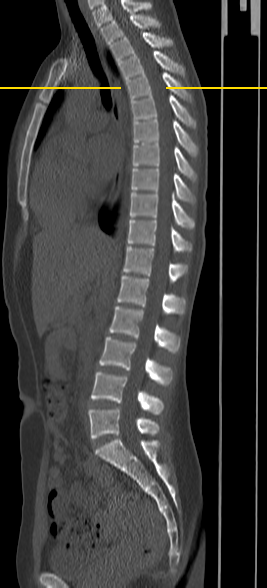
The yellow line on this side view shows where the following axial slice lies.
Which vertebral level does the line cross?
The slice is at T5.
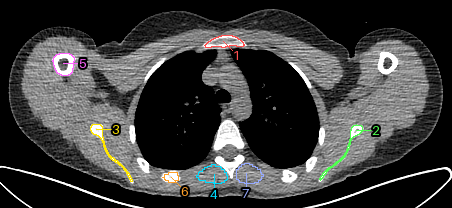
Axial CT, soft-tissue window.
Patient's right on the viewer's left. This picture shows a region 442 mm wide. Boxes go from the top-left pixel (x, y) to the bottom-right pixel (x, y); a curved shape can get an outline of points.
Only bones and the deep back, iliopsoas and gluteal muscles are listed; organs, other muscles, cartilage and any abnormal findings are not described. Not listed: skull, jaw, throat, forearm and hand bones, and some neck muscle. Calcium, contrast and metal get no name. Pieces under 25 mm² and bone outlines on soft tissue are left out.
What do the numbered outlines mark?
1: sternum
2: left scapula
3: right scapula
4: right deep back muscles
5: right humerus
6: right 5th rib
7: left deep back muscles
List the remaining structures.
T5 vertebra: (215, 120) to (243, 149) and (215, 158) to (243, 177)
Left 2nd rib: (291, 64) to (311, 86)
Left 3rd rib: (319, 129) to (323, 143)
Left 4th rib: (307, 157) to (315, 171)
Left 5th rib: (281, 171) to (295, 182)
Right 2nd rib: (145, 61) to (163, 80)
Right 3rd rib: (130, 126) to (135, 142)
Right 4th rib: (138, 158) to (147, 173)
Left humerus: (378, 51) to (397, 73)